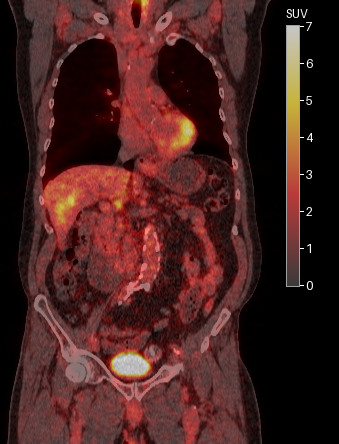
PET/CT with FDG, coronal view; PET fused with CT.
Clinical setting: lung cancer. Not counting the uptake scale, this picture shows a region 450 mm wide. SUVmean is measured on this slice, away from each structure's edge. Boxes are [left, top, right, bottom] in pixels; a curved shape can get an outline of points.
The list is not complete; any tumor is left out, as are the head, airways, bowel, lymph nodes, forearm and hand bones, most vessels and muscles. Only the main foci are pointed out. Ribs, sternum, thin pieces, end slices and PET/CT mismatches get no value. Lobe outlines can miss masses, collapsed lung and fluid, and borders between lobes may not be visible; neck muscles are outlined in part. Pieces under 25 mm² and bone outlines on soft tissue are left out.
The plane lies in the middle of the trunk.
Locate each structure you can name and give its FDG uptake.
Outlined structures:
Bladder: [110, 354, 150, 377]; peak above the display maximum of SUV 7
Liver: [45, 165, 118, 241]; mean SUV 2.5
Lower lobe of the left lung: [211, 154, 231, 164]
Lower lobe of the right lung: [43, 124, 119, 186] and [125, 161, 132, 168]; mean SUV 0.4, well below the liver
Middle lobe of the right lung: [52, 105, 118, 140]; mean SUV 0.6, well below the liver
Upper lobe of the left lung: [158, 39, 227, 154]; mean SUV 0.5, well below the liver
Upper lobe of the right lung: [53, 39, 118, 115]; mean SUV 0.5, well below the liver
Pancreas: [109, 217, 121, 239] and [167, 193, 185, 205]; mean SUV 1.7, below the liver
Stomach with its contents: [146, 157, 205, 194]; mean SUV 1.1, below the liver
Left lobe of the thyroid: [136, 26, 141, 35] and [142, 19, 146, 23]
Right lobe of the thyroid: [124, 11, 135, 36]
Heart muscle: outline 167,112 184,114 196,127 196,140 187,153 179,154 178,156 163,156 155,151 153,137 160,148 170,152 171,150 182,148 189,140 189,127 178,117 170,117 169,119 162,117; mean SUV 2.8, similar to the liver
Right atrium: [118, 112, 149, 151]; mean SUV 1.8, below the liver
Left ventricle: [151, 116, 189, 151]; mean SUV 3.0, above the liver
Aorta: [125, 58, 155, 125] and [142, 223, 159, 278]; mean SUV 1.9, below the liver
Left external iliac or femoral artery: [170, 343, 180, 353]
Left common iliac artery: [144, 283, 149, 289]
Right iliac artery: [117, 279, 145, 302]; mean SUV 1.9, below the liver
Right external iliac artery: [92, 337, 95, 340]
Left external iliac or femoral vein: [169, 350, 177, 362]
Right external iliac vein: [92, 341, 99, 351]
IVC: [122, 234, 133, 273] and [114, 167, 128, 194] and [118, 146, 135, 162]; mean SUV 2.4, similar to the liver
Portal or splenic vein: [158, 197, 163, 201]
Pulmonary artery: [147, 84, 165, 102]; mean SUV 1.8, below the liver
Right gluteus medius: [27, 326, 39, 357]; mean SUV 0.7
Right gluteus minimus: [38, 317, 54, 355]; mean SUV 0.7
Left iliopsoas muscle: [180, 315, 216, 398]; mean SUV 0.8
Right iliopsoas muscle: outline 52,309 73,328 86,326 93,311 98,309 99,317 89,337 88,349 80,349 76,346 53,316 and [55, 382, 70, 406]; mean SUV 1.0
Left acetabulum and pubis: outline 176,362 182,363 182,370 180,368 177,374 170,377 168,381 155,383 142,395 140,400 136,400 134,386 137,382 143,382 152,377 162,365 173,365; mean SUV 1.3
Left iliac bone: [210, 307, 229, 334]; mean SUV 1.1
Left pelvic bone: [200, 335, 208, 351]
Right pelvic bone: outline 38,294 44,296 52,316 76,348 86,350 96,356 105,365 112,377 117,378 123,384 132,384 133,394 129,400 126,400 124,395 108,379 102,379 98,383 85,381 86,377 83,376 80,367 63,357 56,333 46,318 34,306 35,298; mean SUV 0.9
Left clavicle: [155, 11, 171, 31] and [150, 36, 152, 42]; mean SUV 1.0
Right clavicle: [94, 13, 107, 23]; mean SUV 0.8
Right femur: [65, 363, 85, 383]; mean SUV 0.6
Right ribs: [89, 34, 103, 38] and [68, 45, 75, 51] and [57, 60, 62, 68] and [52, 79, 56, 85] and [49, 99, 53, 108] and [49, 118, 53, 128] and [43, 139, 49, 149] and [40, 165, 44, 175] and [38, 195, 42, 203] and [45, 223, 52, 231]
Left ribs: [167, 34, 181, 44] and [195, 43, 201, 51] and [209, 56, 215, 65] and [216, 71, 220, 78] and [218, 88, 223, 98] and [218, 109, 224, 121] and [223, 133, 229, 143] and [232, 157, 236, 168] and [235, 189, 239, 198] and [232, 227, 236, 233]
A focus of increased uptake lies in the lower neck, near the midline, at [135, 0, 146, 6]; SUV up to 5.1 here.
There is also increased uptake at [56, 195, 74, 222] and [115, 200, 120, 207] (brightest of these: SUV up to 5.8 here).